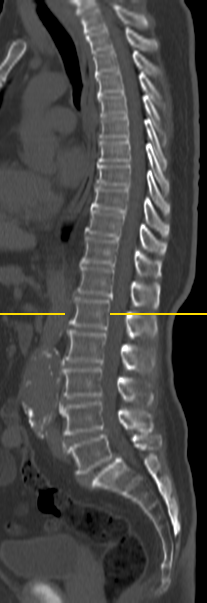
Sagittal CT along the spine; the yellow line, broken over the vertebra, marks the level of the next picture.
The line crosses the L1 vertebral body.
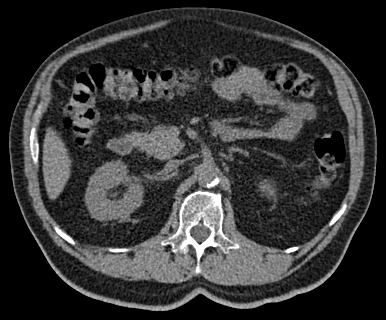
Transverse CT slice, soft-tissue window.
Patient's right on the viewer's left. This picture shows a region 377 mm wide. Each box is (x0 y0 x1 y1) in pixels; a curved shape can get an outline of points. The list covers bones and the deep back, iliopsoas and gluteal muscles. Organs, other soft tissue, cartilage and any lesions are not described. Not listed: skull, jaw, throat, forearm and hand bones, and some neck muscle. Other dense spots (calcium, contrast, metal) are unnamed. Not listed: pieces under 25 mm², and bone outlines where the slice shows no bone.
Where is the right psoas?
At (169 217 174 225).
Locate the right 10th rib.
At (31 129 37 160).
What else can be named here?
Right deep back muscles: (101 249 193 280)
Right 12th rib: (109 249 125 251)
Left 12th rib: (286 247 297 251)
Right 11th rib: (55 227 73 242)
L1 vertebra: (161 192 237 262)
Left deep back muscles: (204 247 284 283)
Left 11th rib: (331 204 345 223)